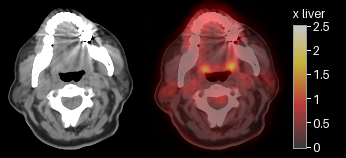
18F-FDG PET/CT, axial slice; left: CT; right: fused PET/CT.
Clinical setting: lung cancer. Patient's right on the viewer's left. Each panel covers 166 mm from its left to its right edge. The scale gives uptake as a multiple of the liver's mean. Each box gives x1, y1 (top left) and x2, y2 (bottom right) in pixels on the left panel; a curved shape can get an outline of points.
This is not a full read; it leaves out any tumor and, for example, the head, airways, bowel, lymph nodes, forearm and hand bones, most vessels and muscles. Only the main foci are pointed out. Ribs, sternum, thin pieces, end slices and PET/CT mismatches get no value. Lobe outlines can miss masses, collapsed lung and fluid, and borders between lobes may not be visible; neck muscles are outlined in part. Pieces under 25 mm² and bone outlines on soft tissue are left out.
Level of the upper cervical spine.
Outlined structures:
- Cervical vertebra: outline 66,85 83,89 86,97 90,89 93,95 89,98 91,104 75,116 75,125 70,123 65,126 66,117 52,106 47,96 52,91 51,95 58,98 66,109 75,110 82,104 83,97 80,94 60,95 59,91
Focal uptake at the level of the upper neck, left of the midline, in front of the spine, at x1=82 y1=63 x2=88 y2=69: up to 1.7 x liver.